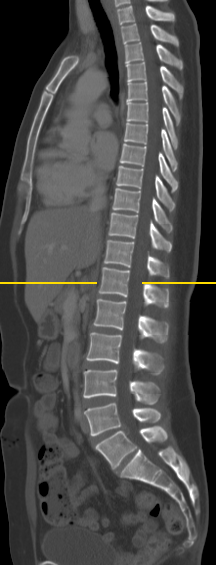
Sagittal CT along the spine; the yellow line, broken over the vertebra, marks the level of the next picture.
The slice is at L1.
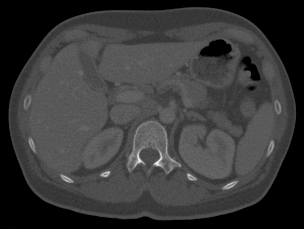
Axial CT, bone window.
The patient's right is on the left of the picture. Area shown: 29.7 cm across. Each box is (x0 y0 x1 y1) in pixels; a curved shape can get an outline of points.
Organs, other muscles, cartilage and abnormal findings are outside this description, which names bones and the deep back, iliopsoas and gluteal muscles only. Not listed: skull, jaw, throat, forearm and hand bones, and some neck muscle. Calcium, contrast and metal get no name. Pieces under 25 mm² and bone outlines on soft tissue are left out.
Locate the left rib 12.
At (187 173 195 179).
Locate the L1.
At (127 120 180 173).
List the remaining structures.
Right rib 11: (61 174 72 183)
Left paraspinal muscles: (153 173 204 204)
Right rib 9: (24 96 30 109)
Left rib 9: (275 100 280 113)
Right rib 10: (28 139 35 152)
Left rib 10: (267 140 274 156)
Left rib 11: (222 180 237 189)
Right rib 12: (101 171 110 176)
Right paraspinal muscles: (84 171 143 200)